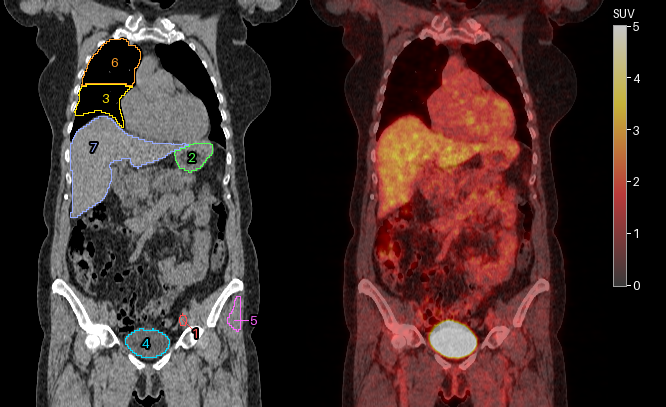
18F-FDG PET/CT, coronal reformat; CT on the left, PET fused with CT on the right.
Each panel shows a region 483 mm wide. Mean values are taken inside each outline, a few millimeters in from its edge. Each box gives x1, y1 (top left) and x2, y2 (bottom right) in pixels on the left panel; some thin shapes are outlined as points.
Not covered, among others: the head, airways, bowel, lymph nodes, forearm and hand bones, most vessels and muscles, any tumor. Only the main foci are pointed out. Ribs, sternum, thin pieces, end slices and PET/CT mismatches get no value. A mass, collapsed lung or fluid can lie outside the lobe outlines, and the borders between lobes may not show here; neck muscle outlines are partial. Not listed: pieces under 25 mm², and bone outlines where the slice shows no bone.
The plane lies in the middle of the trunk.
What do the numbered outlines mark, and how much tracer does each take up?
1: left external iliac vein
2: stomach, SUVmean 1.9
3: right middle lobe, SUVmean 0.4
4: urinary bladder, peak above SUV 5, the top of the scale
5: left gluteus medius, SUVmean 0.8
6: right upper lobe, SUVmean 0.4
7: liver, SUVmean 2.6
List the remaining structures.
Left lower lobe: x1=217 y1=139 x2=225 y2=145
Right lower lobe: outline 95,111 104,113 98,113 87,119 83,125 74,131 70,138 75,116 83,116 84,114 94,113
Left upper lobe: outline 176,41 182,41 195,53 210,79 218,101 217,110 221,118 219,127 224,135 222,140 208,138 212,128 211,120 203,101 200,97 194,95 184,83 180,82 172,72 164,68 163,62 155,50 156,45 171,45; SUVmean 0.4
Pancreas: x1=122 y1=174 x2=148 y2=215 and x1=155 y1=167 x2=195 y2=190; SUVmean 1.5
Spleen: x1=217 y1=173 x2=220 y2=179
Myocardium: outline 168,94 190,94 194,98 200,99 207,113 207,130 201,138 197,140 178,140 164,134 158,117 158,107 165,114 168,125 180,135 195,137 203,128 201,109 193,100 190,98 169,100; SUVmean 2.1
Right atrium: x1=121 y1=86 x2=152 y2=134; SUVmean 1.7
Left ventricle: x1=158 y1=98 x2=202 y2=136; SUVmean 2.0
Right ventricle: x1=145 y1=107 x2=168 y2=138; SUVmean 1.6
Aorta: x1=135 y1=56 x2=159 y2=98 and x1=145 y1=221 x2=154 y2=235; SUVmean 1.7
Left external iliac artery: x1=182 y1=308 x2=186 y2=314
Left common iliac artery: x1=145 y1=253 x2=148 y2=260
Right iliac artery: x1=129 y1=236 x2=144 y2=262
Right external iliac artery: x1=110 y1=309 x2=114 y2=316
Right external iliac vein: x1=110 y1=315 x2=116 y2=325
Portal and splenic vein: x1=119 y1=159 x2=135 y2=175 and x1=153 y1=176 x2=162 y2=185
Pulmonary artery: x1=154 y1=69 x2=172 y2=89; SUVmean 1.7
Right gluteus medius: x1=51 y1=306 x2=61 y2=337; SUVmean 0.8
Left gluteus minimus: x1=219 y1=296 x2=233 y2=333; SUVmean 0.7
Right gluteus minimus: x1=58 y1=296 x2=72 y2=329; SUVmean 0.8
Left iliopsoas: x1=187 y1=283 x2=226 y2=323 and x1=203 y1=341 x2=219 y2=363; SUVmean 0.8
Right iliopsoas: x1=74 y1=289 x2=107 y2=323 and x1=75 y1=349 x2=89 y2=367; SUVmean 0.8
Left ilium: outline 233,278 240,279 242,290 236,290 226,296 214,325 208,327 208,315 216,300 222,295 229,281; SUVmean 1.1
Left hip bone around the acetabulum: x1=176 y1=324 x2=202 y2=348; SUVmean 1.2
Left pubic bone: x1=153 y1=354 x2=168 y2=370
Right ilium and acetabulum: outline 56,278 63,279 75,294 85,309 90,322 93,324 107,324 118,342 111,346 105,346 98,342 95,335 81,327 67,298 62,293 53,292 51,285; SUVmean 1.2
Right pubic bone: x1=129 y1=354 x2=144 y2=368
Left clavicle: x1=161 y1=19 x2=173 y2=31
Right clavicle: x1=125 y1=17 x2=140 y2=31; SUVmean 1.1
Right femur: x1=85 y1=334 x2=99 y2=348
Sternum: x1=131 y1=28 x2=167 y2=40
Right ribs: x1=112 y1=30 x2=125 y2=38 and x1=98 y1=41 x2=104 y2=46 and x1=86 y1=56 x2=90 y2=63 and x1=78 y1=69 x2=83 y2=78 and x1=74 y1=84 x2=79 y2=93 and x1=70 y1=101 x2=75 y2=110 and x1=68 y1=122 x2=71 y2=132 and x1=65 y1=148 x2=67 y2=160 and x1=65 y1=173 x2=69 y2=181 and x1=64 y1=193 x2=67 y2=198
Left ribs: x1=178 y1=32 x2=182 y2=38 and x1=190 y1=43 x2=193 y2=50 and x1=202 y1=60 x2=206 y2=67 and x1=211 y1=77 x2=215 y2=85 and x1=217 y1=94 x2=222 y2=102 and x1=221 y1=111 x2=225 y2=119 and x1=223 y1=128 x2=228 y2=138 and x1=227 y1=152 x2=230 y2=162 and x1=224 y1=174 x2=228 y2=183 and x1=227 y1=195 x2=229 y2=198